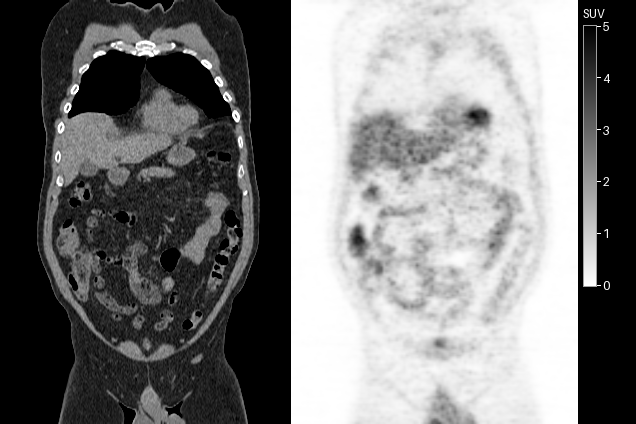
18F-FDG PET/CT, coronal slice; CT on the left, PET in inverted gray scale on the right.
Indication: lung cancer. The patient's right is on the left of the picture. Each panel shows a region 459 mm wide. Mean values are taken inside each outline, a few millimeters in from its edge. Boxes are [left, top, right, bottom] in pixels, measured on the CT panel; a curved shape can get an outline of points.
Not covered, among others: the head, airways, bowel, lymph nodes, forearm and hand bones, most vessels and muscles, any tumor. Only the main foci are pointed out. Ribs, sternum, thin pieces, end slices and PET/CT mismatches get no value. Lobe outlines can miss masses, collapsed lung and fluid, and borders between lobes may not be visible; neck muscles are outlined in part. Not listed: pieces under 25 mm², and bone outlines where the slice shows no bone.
The plane lies in the front part of the trunk.
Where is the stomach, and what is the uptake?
At [166, 144, 195, 166] and [107, 167, 128, 183]; SUVmean 1.4.
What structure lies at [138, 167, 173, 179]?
Pancreas, SUVmean 1.9.
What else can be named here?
Right ventricle: [140, 88, 186, 134]; SUVmean 1.7
Liver: [60, 113, 171, 185]; SUVmean 2.4
Right ribs: [112, 43, 116, 46] and [93, 51, 104, 57] and [79, 64, 88, 74] and [71, 84, 78, 95] and [65, 103, 70, 112] and [58, 124, 62, 132] and [55, 152, 59, 160] and [56, 176, 62, 185]
Right upper lobe: [80, 51, 143, 93]; SUVmean 0.4
Right middle lobe: [68, 86, 137, 115]; SUVmean 0.5
Left upper lobe: [146, 54, 229, 117]; SUVmean 0.3
Sternum: [135, 39, 157, 55]
Gallbladder: [79, 159, 97, 175]; SUVmean 1.3
Left ribs: [183, 51, 195, 55] and [201, 60, 210, 68] and [214, 77, 221, 87] and [223, 92, 231, 102] and [232, 111, 238, 121] and [238, 137, 242, 147] and [238, 165, 243, 175] and [244, 191, 246, 194]
Myocardium: [177, 105, 199, 127]; peak SUV 4.9 in this picture
Left ventricle: [188, 113, 193, 117]
Further areas of uptake in the abdomen or pelvis: [63, 235, 70, 243]; peak SUV 4.5 in this picture.